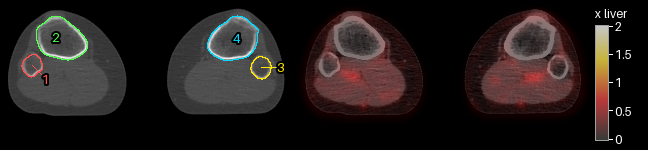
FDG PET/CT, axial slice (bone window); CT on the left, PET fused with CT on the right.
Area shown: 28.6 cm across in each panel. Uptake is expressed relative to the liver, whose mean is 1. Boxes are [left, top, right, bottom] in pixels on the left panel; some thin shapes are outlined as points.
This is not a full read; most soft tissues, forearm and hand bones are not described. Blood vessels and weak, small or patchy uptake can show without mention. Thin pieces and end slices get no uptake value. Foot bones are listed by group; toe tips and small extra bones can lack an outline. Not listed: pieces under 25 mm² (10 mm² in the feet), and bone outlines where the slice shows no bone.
The slice passes through the lower legs.
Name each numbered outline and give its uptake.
1: right fibula, mean uptake 0.1 times the liver's
2: right tibia, mean uptake 0.1 times the liver's
3: left fibula, mean uptake 0.1 times the liver's
4: left tibia, mean uptake 0.1 times the liver's